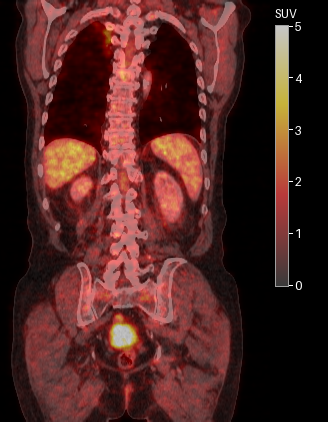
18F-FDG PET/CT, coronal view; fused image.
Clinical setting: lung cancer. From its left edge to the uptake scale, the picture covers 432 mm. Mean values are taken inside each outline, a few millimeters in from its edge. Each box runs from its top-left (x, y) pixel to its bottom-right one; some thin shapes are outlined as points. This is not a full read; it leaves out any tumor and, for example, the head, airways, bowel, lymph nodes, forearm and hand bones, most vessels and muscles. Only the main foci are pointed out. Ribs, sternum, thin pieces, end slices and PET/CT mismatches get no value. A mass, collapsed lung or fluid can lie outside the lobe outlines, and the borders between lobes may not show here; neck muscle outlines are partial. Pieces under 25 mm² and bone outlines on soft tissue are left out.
The plane lies in the back part of the trunk.
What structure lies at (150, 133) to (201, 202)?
Spleen, SUVmean 2.3.
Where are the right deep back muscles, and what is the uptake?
At (87, 240) to (109, 265) and (115, 0) to (126, 10); SUVmean 1.1.
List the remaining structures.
Left kidney: (154, 171) to (182, 222); SUVmean 1.9
Right ilium: (77, 263) to (93, 325); SUVmean 1.2
Left gluteus maximus: (155, 323) to (228, 421); SUVmean 0.9
Right gluteus maximus: (25, 304) to (100, 421); SUVmean 0.8
Right scapula: outline (41, 0) (45, 0) (55, 9) (65, 8) (62, 14) (55, 16) (51, 21) (45, 38) (43, 63) (48, 73) (47, 76) (43, 76) (42, 56) (48, 17); SUVmean 1.0
Left hip bone: (154, 345) to (161, 361)
Left deep back muscles: (143, 0) to (154, 10)
Right lower lobe: (44, 66) to (111, 153); SUVmean 0.6
Vertebrae (parts of 18 levels): (129, 0) to (140, 3) and (127, 4) to (140, 16) and (110, 8) to (120, 18) and (123, 11) to (156, 27) and (115, 24) to (128, 37) and (135, 28) to (147, 38) and (120, 38) to (126, 46) and (135, 38) to (142, 48) and (117, 53) to (137, 70) and (112, 69) to (135, 85) and (110, 86) to (134, 100) and (108, 101) to (132, 115) and (108, 118) to (132, 132) and (108, 133) to (134, 147) and (108, 150) to (134, 166) and (127, 167) to (137, 181) and (110, 169) to (115, 179) and (103, 184) to (120, 213) and (127, 189) to (136, 211) and (106, 203) to (140, 235) and (98, 216) to (102, 220) and outline (134, 219) (137, 221) (138, 230) (146, 231) (146, 237) (134, 236) (135, 245) (132, 254) (130, 254) (126, 243) (123, 243) (118, 252) (116, 252) (113, 244) (121, 239) (123, 233) (130, 235) (133, 230) and (110, 223) to (115, 235) and (110, 244) to (114, 254) and outline (136, 244) (138, 246) (138, 256) (134, 257) (135, 262) (129, 271) (123, 260) (114, 269) (110, 269) (110, 261) (117, 259) (122, 251) (125, 251) (126, 258) (130, 259) and (124, 261) to (153, 280) and (105, 263) to (119, 280); SUVmean 1.6
Left lower lobe: (140, 54) to (200, 143); SUVmean 0.5
Left upper lobe: (147, 24) to (191, 59); SUVmean 0.4
Right ribs: outline (105, 8) (109, 8) (109, 12) (107, 14) (92, 16) (91, 18) (87, 18) (80, 23) (80, 19) (89, 11) (97, 11) (98, 9) and (105, 23) to (113, 29) and (65, 30) to (76, 40) and (112, 36) to (117, 44) and (58, 45) to (65, 55) and (114, 49) to (118, 59) and (53, 60) to (60, 70) and (113, 64) to (115, 72) and (49, 77) to (55, 87) and (109, 79) to (112, 87) and (45, 94) to (51, 104) and (42, 113) to (46, 125) and (104, 131) to (107, 140) and (38, 137) to (43, 149) and (103, 152) to (107, 158) and (37, 165) to (41, 177) and (101, 174) to (108, 183) and (42, 199) to (47, 209) and (55, 223) to (58, 230)
Left gluteus medius: (173, 264) to (217, 333); SUVmean 0.9
Left scapula: outline (227, 2) (231, 2) (234, 8) (226, 22) (216, 32) (218, 47) (217, 70) (212, 89) (208, 91) (208, 84) (213, 82) (217, 49) (215, 34) (212, 29) (202, 23) (202, 19) (210, 24) (217, 23); SUVmean 0.7
Left ilium: (155, 257) to (187, 322); SUVmean 1.2
Right upper lobe: (59, 23) to (112, 76); SUVmean 0.7
Urinary bladder: (109, 326) to (135, 346); peak above SUV 5, the top of the scale
Right kidney: (69, 178) to (91, 202); SUVmean 2.0
Liver: (43, 139) to (95, 188); SUVmean 2.7
Right gluteus medius: (53, 264) to (79, 325); SUVmean 1.1
Sacrum: (91, 278) to (156, 318); SUVmean 1.3
Aorta: (143, 69) to (151, 95)
Left ribs: outline (158, 11) (166, 13) (167, 15) (170, 15) (176, 19) (184, 28) (185, 33) (183, 33) (175, 23) (168, 22) (163, 18) (159, 18) and (149, 26) to (156, 33) and (143, 39) to (148, 48) and (190, 43) to (197, 53) and (138, 53) to (143, 63) and (196, 60) to (201, 70) and (136, 68) to (139, 76) and (198, 77) to (203, 89) and (135, 83) to (138, 89) and (199, 94) to (205, 104) and (200, 109) to (204, 121) and (201, 129) to (204, 142) and (202, 150) to (205, 164) and (137, 173) to (141, 181) and (204, 178) to (208, 190) and (202, 204) to (206, 213)